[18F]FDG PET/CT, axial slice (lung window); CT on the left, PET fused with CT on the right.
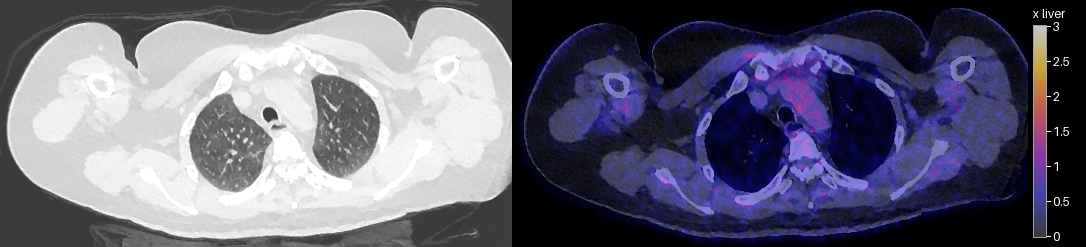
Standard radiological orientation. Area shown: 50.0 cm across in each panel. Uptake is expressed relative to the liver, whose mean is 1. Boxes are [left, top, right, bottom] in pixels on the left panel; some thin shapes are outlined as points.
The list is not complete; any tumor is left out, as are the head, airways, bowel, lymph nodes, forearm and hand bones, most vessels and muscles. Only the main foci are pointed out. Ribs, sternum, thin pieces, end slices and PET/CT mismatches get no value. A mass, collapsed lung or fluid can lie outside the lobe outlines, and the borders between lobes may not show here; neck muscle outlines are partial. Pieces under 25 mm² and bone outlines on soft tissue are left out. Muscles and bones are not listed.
The slice passes through the chest.
On this slice:
- Upper lobe of the left lung: [312, 73, 380, 178]; about 0.2 x liver
- Upper lobe of the right lung: [189, 92, 271, 192]; about 0.3 x liver
- Aorta: [272, 85, 314, 131]; about 0.8 x liver